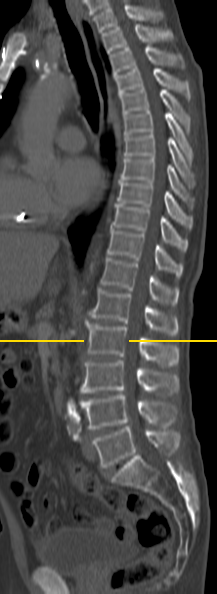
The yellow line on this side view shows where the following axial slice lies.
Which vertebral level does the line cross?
Level: L2.
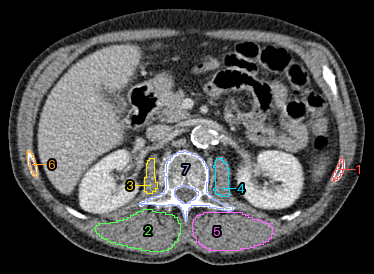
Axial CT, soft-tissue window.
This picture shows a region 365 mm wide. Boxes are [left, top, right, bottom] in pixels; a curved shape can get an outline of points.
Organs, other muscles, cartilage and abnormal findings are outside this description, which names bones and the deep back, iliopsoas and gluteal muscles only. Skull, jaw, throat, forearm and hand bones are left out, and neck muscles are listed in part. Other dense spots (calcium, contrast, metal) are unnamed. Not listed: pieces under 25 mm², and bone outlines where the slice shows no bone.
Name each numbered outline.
1: left 11th rib
2: right deep back muscles
3: right psoas
4: left psoas
5: left deep back muscles
6: right 11th rib
7: L2 vertebra
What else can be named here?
Left 12th rib: [283, 211, 299, 219]
Right 12th rib: [67, 208, 85, 218]